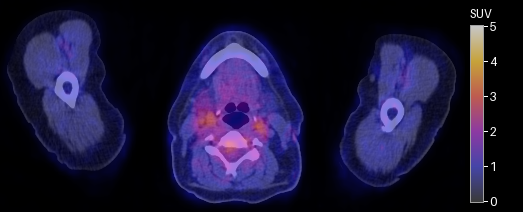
[18F]FDG PET/CT, axial view; PET fused with CT.
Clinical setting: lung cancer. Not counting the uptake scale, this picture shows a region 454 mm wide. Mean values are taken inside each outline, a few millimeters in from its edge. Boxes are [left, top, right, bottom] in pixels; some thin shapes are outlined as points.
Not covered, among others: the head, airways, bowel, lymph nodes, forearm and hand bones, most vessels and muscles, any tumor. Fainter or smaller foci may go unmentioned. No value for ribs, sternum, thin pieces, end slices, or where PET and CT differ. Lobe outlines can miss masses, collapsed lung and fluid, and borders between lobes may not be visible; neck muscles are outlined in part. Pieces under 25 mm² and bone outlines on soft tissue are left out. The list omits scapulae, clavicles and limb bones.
Level of the middle cervical spine.
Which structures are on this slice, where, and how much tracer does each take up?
[{"structure": "cervical vertebra", "location": "[218, 132, 247, 147] and [205, 135, 213, 139] and [252, 138, 262, 145] and outline 206,146 216,149 228,163 236,163 248,152 251,154 257,152 257,157 256,159 245,157 237,164 234,174 226,173 228,168 225,161 217,154 209,153", "uptake": "SUVmean about 2.1"}]